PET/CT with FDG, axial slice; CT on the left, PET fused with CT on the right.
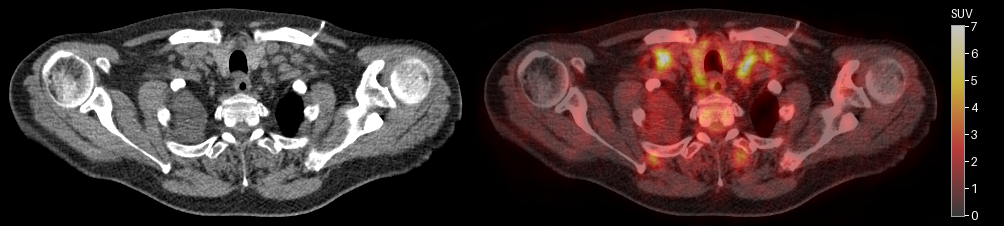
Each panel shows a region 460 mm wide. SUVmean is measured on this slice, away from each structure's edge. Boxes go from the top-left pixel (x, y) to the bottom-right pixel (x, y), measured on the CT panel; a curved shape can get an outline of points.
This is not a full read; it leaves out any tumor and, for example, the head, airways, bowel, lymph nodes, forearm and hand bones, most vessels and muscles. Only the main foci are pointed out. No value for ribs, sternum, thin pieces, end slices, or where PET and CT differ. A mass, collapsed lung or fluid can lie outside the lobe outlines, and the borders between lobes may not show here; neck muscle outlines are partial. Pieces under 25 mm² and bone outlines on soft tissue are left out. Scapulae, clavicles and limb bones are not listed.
Level of the thoracic inlet.
Upper lobe of the left lung at (277, 97) to (302, 134). Left paraspinal muscles (249, 147) to (280, 177): mean SUV 1.8 outside the focus. The right paraspinal muscles are at (206, 147) to (240, 182), mean SUV 1.4. Vertebrae (parts of three levels) (224, 94) to (255, 104) and (222, 108) to (258, 125) and (251, 129) to (263, 138) and (222, 134) to (234, 141) and (259, 139) to (278, 153) and (208, 142) to (226, 158): mean SUV 3.1. Right ribs: (170, 80) to (185, 89) and (215, 108) to (220, 118) and (158, 109) to (169, 125) and (167, 136) to (216, 156). Left ribs at (293, 81) to (305, 93) and (258, 104) to (268, 115) and (304, 106) to (317, 120) and (271, 134) to (306, 148).
A focus of increased uptake lies in the lower neck or upper chest, right of the midline, at (179, 49) to (196, 71); peak above the display maximum of SUV 7. There is a focus of increased uptake in the lower neck or upper chest, left of the midline (peak above the display maximum of SUV 7), at (261, 49) to (281, 78). Focal uptake in the lower neck or upper chest, right of the midline, at (218, 65) to (231, 86): SUV up to 5.3 here. Focal uptake in the lower neck or upper chest, left of the midline, at (286, 51) to (295, 61): SUV up to 5.1 here. Focal uptake in the lower neck or upper chest, right of the midline, at (218, 49) to (226, 58): SUV up to 4.2 here. A focus of increased uptake lies in the chest, near the midline, at (245, 51) to (249, 61); SUV up to 4.2 here.